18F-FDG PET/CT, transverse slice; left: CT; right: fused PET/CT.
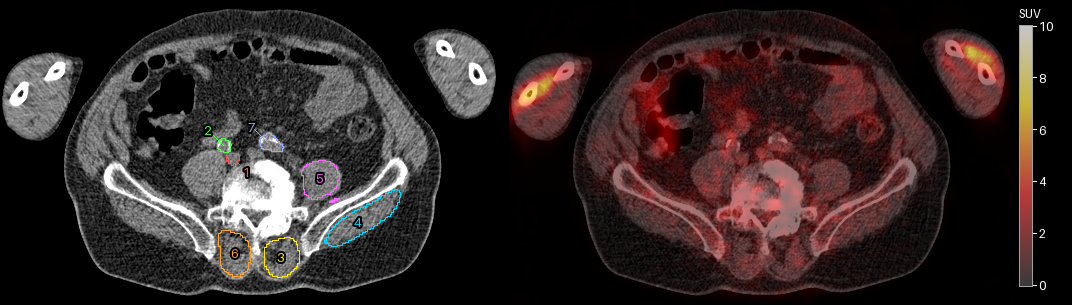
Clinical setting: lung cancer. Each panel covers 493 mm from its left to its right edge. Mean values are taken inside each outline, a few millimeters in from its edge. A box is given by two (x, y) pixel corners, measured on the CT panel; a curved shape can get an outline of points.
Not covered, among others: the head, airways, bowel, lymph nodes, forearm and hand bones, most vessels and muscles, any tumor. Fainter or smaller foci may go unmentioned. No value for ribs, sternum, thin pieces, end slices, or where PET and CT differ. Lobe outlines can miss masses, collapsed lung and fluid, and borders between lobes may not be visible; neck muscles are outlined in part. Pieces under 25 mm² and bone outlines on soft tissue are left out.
Pelvic level.
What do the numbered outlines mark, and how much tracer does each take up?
1: right common iliac vein
2: right common iliac artery
3: left deep back muscles, SUVmean 1.3
4: left gluteus medius, SUVmean 1.0
5: left iliopsoas, SUVmean 1.2
6: right deep back muscles, SUVmean 1.2
7: left common iliac artery, SUVmean 1.8
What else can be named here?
Left common iliac vein: (248, 147)-(263, 159)
Right gluteus medius: (109, 195)-(188, 245); SUVmean 0.9
Right psoas: (183, 150)-(223, 195); SUVmean 1.5
Left ilium: outline (394, 156) (407, 167) (402, 183) (370, 202) (346, 211) (328, 227) (317, 249) (310, 256) (304, 256) (301, 237) (318, 213) (364, 192); SUVmean 1.6
Right ilium: outline (112, 161) (122, 164) (147, 192) (191, 210) (213, 237) (213, 257) (208, 259) (197, 251) (191, 235) (173, 217) (109, 188) (104, 183) (104, 170); SUVmean 1.6
Vertebrae (parts of two levels): (255, 163)-(294, 203) and (208, 183)-(307, 236) and (261, 221)-(283, 237) and (235, 223)-(239, 229) and (254, 246)-(259, 252); SUVmean 2.0
There is a focus of increased uptake in or next to an elbow, forearm or hand (peak SUV 7.4 in this picture), at (453, 44)-(485, 74). A focus of increased uptake lies in or next to an elbow, forearm or hand, at (6, 73)-(47, 107); peak SUV 7.1 in this picture.